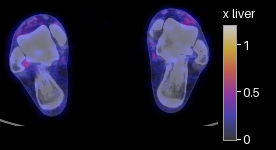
FDG PET/CT, axial view; PET fused with CT.
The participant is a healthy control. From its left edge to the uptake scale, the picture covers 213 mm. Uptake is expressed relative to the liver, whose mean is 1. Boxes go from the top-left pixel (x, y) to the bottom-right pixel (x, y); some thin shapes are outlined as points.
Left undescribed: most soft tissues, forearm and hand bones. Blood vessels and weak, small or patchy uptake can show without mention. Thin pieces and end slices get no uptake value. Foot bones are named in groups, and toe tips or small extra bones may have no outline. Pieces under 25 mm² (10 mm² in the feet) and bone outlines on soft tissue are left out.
Ankle or foot level.
Anatomy and uptake:
- Left fibula: (193, 39) to (206, 63); mean uptake 0.1 times the liver's
- Right fibula: (10, 47) to (26, 71); mean uptake 0.1 times the liver's
- Left tibia: (151, 20) to (163, 36)
- Right tibia: (49, 24) to (65, 46)
- Left tarsal bones: (156, 18) to (197, 106); mean uptake 0.1 times the liver's
- Right tarsal bones: (17, 25) to (63, 109); mean uptake 0.1 times the liver's